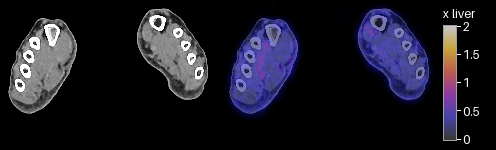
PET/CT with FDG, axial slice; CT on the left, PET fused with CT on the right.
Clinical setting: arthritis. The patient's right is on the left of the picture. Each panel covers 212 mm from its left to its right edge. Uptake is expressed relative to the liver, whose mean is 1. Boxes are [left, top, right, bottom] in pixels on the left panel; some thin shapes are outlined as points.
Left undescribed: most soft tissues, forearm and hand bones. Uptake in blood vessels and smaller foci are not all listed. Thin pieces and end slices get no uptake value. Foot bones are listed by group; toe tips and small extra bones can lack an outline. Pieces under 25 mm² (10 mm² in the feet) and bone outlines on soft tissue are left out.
The slice passes through the ankles or feet.
Structures:
- Left metatarsal bones: [174, 28, 196, 64] and [149, 15, 165, 30] and [195, 67, 204, 80]; mean uptake 0.1 times the liver's
- Right metatarsal bones: [14, 36, 41, 92] and [45, 24, 59, 47]; mean uptake 0.2 times the liver's